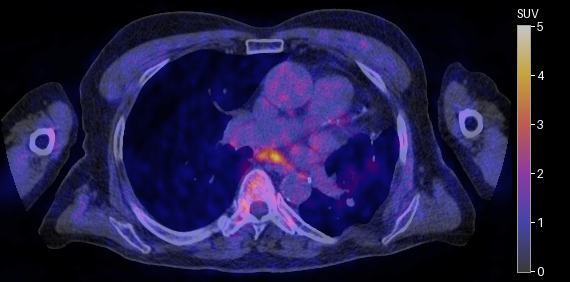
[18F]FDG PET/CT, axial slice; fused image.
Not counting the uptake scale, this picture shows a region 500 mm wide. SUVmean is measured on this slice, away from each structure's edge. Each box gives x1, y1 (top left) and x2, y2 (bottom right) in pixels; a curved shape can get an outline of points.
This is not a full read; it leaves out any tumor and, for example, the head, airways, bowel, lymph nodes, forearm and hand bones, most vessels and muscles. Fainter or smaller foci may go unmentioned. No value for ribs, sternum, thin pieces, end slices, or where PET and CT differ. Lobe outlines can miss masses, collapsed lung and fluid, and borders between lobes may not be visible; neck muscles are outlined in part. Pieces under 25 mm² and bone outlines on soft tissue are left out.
The slice passes through the chest.
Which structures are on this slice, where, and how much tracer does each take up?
Left lower lobe, x1=300 y1=171 x2=387 y2=236, SUVmean about 0.9. The right lower lobe is at x1=123 y1=123 x2=247 y2=230, SUVmean about 0.6. The right middle lobe is at x1=164 y1=121 x2=185 y2=139. Left upper lobe x1=326 y1=129 x2=397 y2=190: SUVmean about 0.9. The right upper lobe is at x1=127 y1=51 x2=285 y2=150 and x1=224 y1=147 x2=231 y2=150, SUVmean about 0.5. Aorta, x1=264 y1=63 x2=310 y2=108 and x1=280 y1=172 x2=311 y2=203, SUVmean about 1.4. Main pulmonary artery, x1=309 y1=75 x2=353 y2=117, SUVmean about 1.1. Pulmonary artery, x1=237 y1=118 x2=297 y2=146, SUVmean about 1.1. Left deep back muscles, x1=261 y1=226 x2=302 y2=250, SUVmean about 0.6. Right deep back muscles x1=215 y1=226 x2=251 y2=251: SUVmean about 0.9. Left humerus x1=459 y1=109 x2=482 y2=137: SUVmean about 0.7. The right humerus is at x1=30 y1=128 x2=54 y2=154, SUVmean about 0.9. Left scapula outline 415,197 417,197 417,206 409,224 384,243 383,239 392,232 398,218: SUVmean about 0.9. Right scapula, outline 111,218 130,224 137,237 149,247 149,250 143,252 126,240 111,222, SUVmean about 0.9. The sternum is at x1=245 y1=39 x2=283 y2=53. The vertebrae (parts of two levels) are at outline 255,169 265,172 270,178 276,210 290,224 293,233 283,230 270,217 263,219 269,213 269,206 265,200 258,199 252,200 248,206 248,213 256,220 246,220 233,233 224,236 223,229 238,210 241,183 and x1=254 y1=224 x2=265 y2=237, SUVmean about 2.0. Right ribs: x1=140 y1=61 x2=166 y2=85 and x1=114 y1=118 x2=123 y2=160 and x1=233 y1=201 x2=237 y2=212 and outline 135,208 163,228 175,232 211,228 222,216 228,218 221,229 202,239 174,243 149,230 135,213. Left ribs at x1=358 y1=63 x2=387 y2=93 and x1=397 y1=117 x2=407 y2=163 and outline 280,198 305,223 333,240 324,242 296,231 279,209.
A focus of increased uptake lies in the chest, near the midline, next to the pulmonary artery, at x1=261 y1=151 x2=279 y2=161; peak SUV 4.4 in this picture.